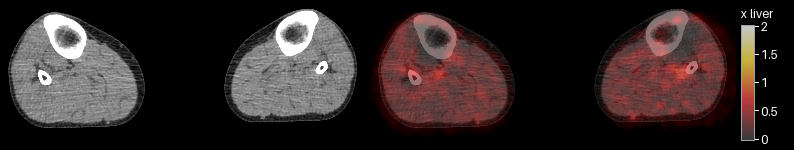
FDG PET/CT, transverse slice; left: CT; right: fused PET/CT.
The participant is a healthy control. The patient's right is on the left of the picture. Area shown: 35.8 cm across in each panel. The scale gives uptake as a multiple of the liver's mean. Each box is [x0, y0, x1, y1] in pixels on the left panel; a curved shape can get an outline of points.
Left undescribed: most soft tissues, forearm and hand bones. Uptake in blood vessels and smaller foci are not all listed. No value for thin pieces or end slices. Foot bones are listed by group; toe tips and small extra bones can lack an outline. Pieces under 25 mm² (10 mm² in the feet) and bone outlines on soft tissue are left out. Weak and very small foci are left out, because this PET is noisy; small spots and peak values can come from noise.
Lower legs.
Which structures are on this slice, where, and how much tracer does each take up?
[{"structure": "left fibula", "location": "[316, 61, 327, 74]"}, {"structure": "right fibula", "location": "[38, 70, 50, 84]"}, {"structure": "left tibia", "location": "[276, 10, 318, 56]", "uptake": "mean uptake 0.2 times the liver's"}, {"structure": "right tibia", "location": "[43, 14, 86, 59]", "uptake": "mean uptake 0.1 times the liver's"}]